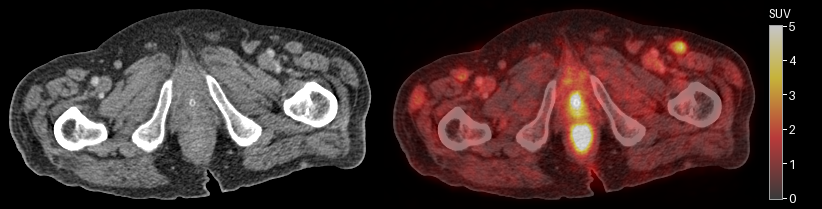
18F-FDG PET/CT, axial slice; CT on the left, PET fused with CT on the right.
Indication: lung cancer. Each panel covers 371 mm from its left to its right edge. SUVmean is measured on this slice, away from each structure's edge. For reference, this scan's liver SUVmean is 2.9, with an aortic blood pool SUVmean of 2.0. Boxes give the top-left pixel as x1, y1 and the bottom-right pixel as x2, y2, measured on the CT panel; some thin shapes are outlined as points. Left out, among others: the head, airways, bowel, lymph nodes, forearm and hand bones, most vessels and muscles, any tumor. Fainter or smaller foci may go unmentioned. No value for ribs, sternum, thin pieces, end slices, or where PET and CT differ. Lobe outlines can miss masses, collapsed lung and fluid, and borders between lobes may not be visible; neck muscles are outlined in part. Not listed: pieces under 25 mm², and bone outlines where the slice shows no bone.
Pelvic level.
[{"structure": "left gluteus maximus", "location": "x1=245 y1=136 x2=340 y2=168", "uptake": "SUVmean about 0.8"}, {"structure": "right gluteus maximus", "location": "x1=72 y1=157 x2=163 y2=185", "uptake": "SUVmean about 0.9"}, {"structure": "left iliopsoas", "location": "x1=291 y1=79 x2=299 y2=85"}, {"structure": "left inferior pubic (ischiopubic) ramus and ischium", "location": "outline 206,76 213,77 237,113 259,126 259,136 250,144 238,144 232,138 223,114 212,98", "uptake": "SUVmean about 0.9"}, {"structure": "right inferior pubic (ischiopubic) ramus and ischium", "location": "x1=132 y1=80 x2=171 y2=150", "uptake": "SUVmean about 0.9"}, {"structure": "left femur", "location": "x1=284 y1=82 x2=337 y2=127", "uptake": "SUVmean about 0.7"}, {"structure": "right femur", "location": "x1=54 y1=107 x2=106 y2=150", "uptake": "SUVmean about 0.8"}]
Further areas of uptake in the abdomen or pelvis: x1=188 y1=125 x2=206 y2=149 and x1=187 y1=94 x2=196 y2=109; brightest of these: peak over SUV 5, where the scale ends.